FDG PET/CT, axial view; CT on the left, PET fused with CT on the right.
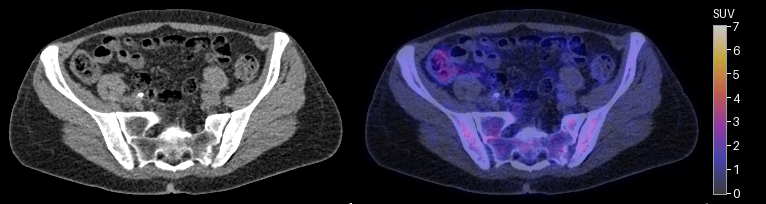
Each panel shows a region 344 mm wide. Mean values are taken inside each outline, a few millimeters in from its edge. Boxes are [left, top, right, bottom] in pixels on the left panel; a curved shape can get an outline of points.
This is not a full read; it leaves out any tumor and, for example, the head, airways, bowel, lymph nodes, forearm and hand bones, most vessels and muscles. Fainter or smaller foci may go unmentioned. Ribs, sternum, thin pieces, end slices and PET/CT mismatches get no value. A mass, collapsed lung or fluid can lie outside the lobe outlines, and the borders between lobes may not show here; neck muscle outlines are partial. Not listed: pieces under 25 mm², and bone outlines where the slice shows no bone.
The slice passes through the pelvis.
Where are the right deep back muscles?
At [140, 165, 167, 177].
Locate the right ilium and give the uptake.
Outline 49,45 56,45 57,66 62,78 80,101 100,113 118,113 114,116 130,153 133,164 130,169 109,150 94,117 49,80 40,56; SUVmean 1.7.
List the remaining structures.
Right iliopsoas: [65, 73, 125, 110]; SUVmean 0.8
Left gluteus medius: outline 292,56 298,59 304,71 301,101 298,106 274,116 246,136 252,114 282,83; SUVmean 0.7
Left gluteus maximus: outline 288,117 295,121 295,130 287,138 262,150 247,163 228,169 229,162 246,142; SUVmean 0.6
Left ilium: outline 276,33 287,34 288,40 279,57 275,83 251,110 236,149 224,163 214,166 223,133 231,120 228,114 247,107 268,80; SUVmean 1.9
Left psoas: [205, 68, 227, 90]; SUVmean 0.8
Sacrum: [117, 111, 227, 170]; SUVmean 1.7
Left iliac vein: [205, 93, 221, 104]
Left iliac artery: [203, 85, 211, 90]
Right iliac vein: [126, 94, 138, 104]
Right gluteus maximus: outline 65,124 98,141 128,175 102,166 69,144 60,133 60,127; SUVmean 0.5
Left deep back muscles: [188, 167, 202, 175]
Left iliacus: outline 268,50 271,51 271,58 267,80 244,104 231,106 228,97 237,88 256,80 265,66; SUVmean 0.8
Right gluteus medius: outline 40,81 87,114 98,125 101,136 94,136 51,112 35,89; SUVmean 0.6